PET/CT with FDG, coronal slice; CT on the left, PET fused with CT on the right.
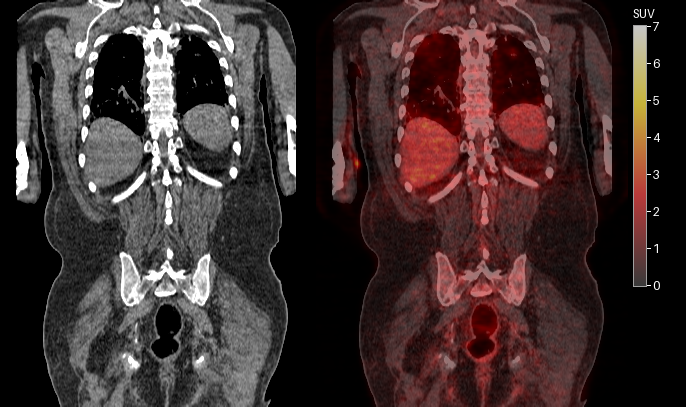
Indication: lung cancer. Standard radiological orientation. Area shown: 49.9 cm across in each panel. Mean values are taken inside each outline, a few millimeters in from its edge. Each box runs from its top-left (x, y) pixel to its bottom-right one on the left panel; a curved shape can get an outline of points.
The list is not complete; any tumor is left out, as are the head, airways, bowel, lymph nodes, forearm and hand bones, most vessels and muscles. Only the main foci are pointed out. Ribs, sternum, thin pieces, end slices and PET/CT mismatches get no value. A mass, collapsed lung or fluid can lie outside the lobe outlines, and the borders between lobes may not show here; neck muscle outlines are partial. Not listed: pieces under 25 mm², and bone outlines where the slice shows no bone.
The plane lies in the back part of the trunk.
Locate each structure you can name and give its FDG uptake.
The liver is at (86, 118) to (140, 185), SUVmean 2.4. Left lower lobe, (175, 36) to (227, 113), SUVmean 0.8. Right lower lobe, (90, 51) to (143, 134), SUVmean 0.9. Right upper lobe, (94, 34) to (142, 82), SUVmean 1.2. Spleen, (183, 105) to (231, 151), SUVmean 2.0. The left deep back muscles are at (171, 174) to (217, 267) and (159, 8) to (179, 27), SUVmean 0.8. Right deep back muscles (122, 186) to (165, 267) and (133, 8) to (154, 27): SUVmean 0.8. The left gluteus maximus is at (213, 274) to (268, 404), SUVmean 0.5. Right gluteus maximus, (69, 276) to (109, 406), SUVmean 0.6. Left gluteus medius: (211, 263) to (217, 277). The right gluteus medius is at (112, 257) to (120, 282). Left ilium (192, 253) to (209, 305): SUVmean 1.4. Left ischium at (195, 356) to (203, 363). The right ilium is at (120, 251) to (139, 305), SUVmean 1.3. Right ischium: (127, 354) to (138, 367). Sacrum outline (165, 261) (168, 261) (172, 272) (184, 270) (182, 275) (189, 276) (189, 282) (195, 291) (193, 301) (183, 292) (168, 272) (164, 271) (146, 289) (142, 299) (136, 303) (136, 287) (141, 284) (144, 276) (149, 275) (149, 270) (160, 272) (163, 269) (161, 266) and (155, 283) to (174, 295): SUVmean 1.4. Left humerus, (286, 114) to (296, 173), SUVmean 0.7. Right humerus, (16, 141) to (28, 181), SUVmean 0.7. Left scapula outline (181, 0) (202, 0) (199, 5) (213, 13) (218, 21) (221, 33) (231, 39) (231, 52) (225, 46) (218, 24) (213, 22) (196, 5) (184, 5): SUVmean 0.7. Right scapula, outline (89, 0) (103, 0) (109, 4) (118, 4) (121, 0) (121, 3) (102, 12) (101, 16) (97, 17) (98, 20) (89, 26) (86, 48) (81, 57) (77, 57) (76, 45) (78, 41) (85, 40) (88, 26) (97, 16) (97, 13) (101, 12) (101, 9) (97, 5) (90, 3), SUVmean 1.0. The vertebrae (parts of 14 levels) are at (154, 6) to (158, 12) and (153, 19) to (159, 27) and (136, 23) to (178, 40) and (148, 39) to (156, 59) and (161, 39) to (168, 59) and (149, 60) to (170, 76) and (150, 75) to (171, 89) and (147, 90) to (173, 106) and (150, 107) to (173, 123) and (150, 124) to (171, 138) and (168, 139) to (174, 160) and (152, 143) to (158, 164) and (173, 158) to (181, 172) and (151, 165) to (156, 173) and (162, 169) to (170, 185) and (165, 191) to (171, 207) and (165, 210) to (170, 222) and (167, 249) to (172, 258), SUVmean 1.7. Right ribs: (124, 26) to (137, 33) and (94, 36) to (107, 46) and (143, 41) to (147, 50) and (89, 53) to (96, 63) and (144, 56) to (148, 65) and (86, 68) to (93, 78) and (85, 86) to (92, 97) and (83, 105) to (88, 119) and (82, 128) to (86, 142) and (144, 141) to (151, 151) and (79, 154) to (84, 166) and outline (140, 174) (144, 175) (138, 187) (134, 188) (127, 196) (124, 196) (119, 200) (112, 200) (115, 195) (119, 195) (122, 191) (129, 188) and (89, 182) to (95, 190). Left ribs at (186, 24) to (205, 33) and (169, 39) to (177, 48) and (207, 41) to (218, 50) and (169, 54) to (172, 65) and (219, 58) to (227, 68) and (224, 75) to (231, 85) and (229, 96) to (234, 108) and (232, 116) to (237, 128) and (173, 120) to (176, 128) and (175, 137) to (181, 147) and (233, 143) to (239, 155) and (230, 167) to (235, 177) and outline (188, 167) (217, 180) (219, 185) (212, 185) (211, 183) (207, 183) (203, 179) (200, 179) (196, 175) (193, 175) (189, 172).